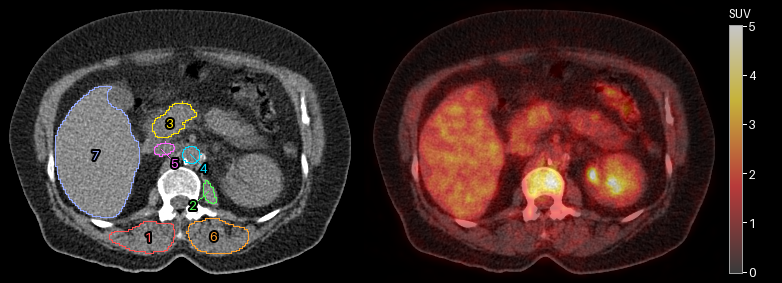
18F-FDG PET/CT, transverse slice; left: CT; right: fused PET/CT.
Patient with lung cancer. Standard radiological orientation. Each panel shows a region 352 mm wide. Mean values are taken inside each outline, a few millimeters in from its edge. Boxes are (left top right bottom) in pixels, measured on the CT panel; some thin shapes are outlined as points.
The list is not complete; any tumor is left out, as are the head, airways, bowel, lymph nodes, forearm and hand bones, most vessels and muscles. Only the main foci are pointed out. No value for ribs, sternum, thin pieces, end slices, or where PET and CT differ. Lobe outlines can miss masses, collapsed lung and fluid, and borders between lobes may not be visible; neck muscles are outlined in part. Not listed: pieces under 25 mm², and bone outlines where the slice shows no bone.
Abdomen.
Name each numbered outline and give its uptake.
1: right deep back muscles, SUVmean 0.7
2: left psoas
3: pancreas, SUVmean 2.1, similar to the liver
4: aorta, SUVmean 1.5, below the liver
5: inferior vena cava
6: left deep back muscles, SUVmean 0.8
7: liver, SUVmean 2.2
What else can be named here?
Gallbladder: (108 84 133 109); SUVmean 1.5, below the liver
Left kidney: (223 154 282 206); SUVmean 2.3, similar to the liver
Right psoas: (149 187 156 202)
Vertebra: (159 167 216 220); SUVmean 3.7
Right ribs: (48 154 53 177) and (91 220 110 226)
Left ribs: (302 101 308 122) and (302 154 307 173) and (260 209 279 220)
Increased uptake in or close to the left kidney lies at (225 169 231 179) and (243 177 256 192); brightest of these: peak above SUV 5, the top of the scale.